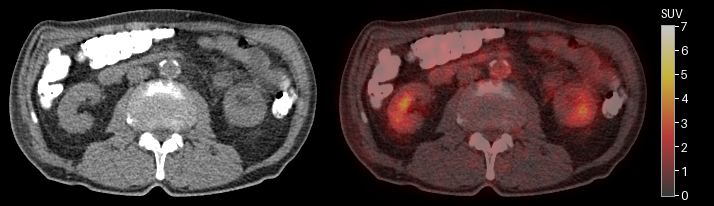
[18F]FDG PET/CT, transverse slice; left: CT; right: fused PET/CT.
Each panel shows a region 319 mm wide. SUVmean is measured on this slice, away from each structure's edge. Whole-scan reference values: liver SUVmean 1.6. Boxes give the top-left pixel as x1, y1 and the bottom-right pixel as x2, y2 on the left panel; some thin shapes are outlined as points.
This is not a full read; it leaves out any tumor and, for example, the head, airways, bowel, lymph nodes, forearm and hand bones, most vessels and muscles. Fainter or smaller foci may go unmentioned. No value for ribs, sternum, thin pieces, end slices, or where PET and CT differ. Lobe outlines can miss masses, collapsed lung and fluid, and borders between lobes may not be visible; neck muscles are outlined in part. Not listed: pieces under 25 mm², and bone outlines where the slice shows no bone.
Abdomen.
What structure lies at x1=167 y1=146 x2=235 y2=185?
Left paraspinal muscles, mean SUV 0.5.
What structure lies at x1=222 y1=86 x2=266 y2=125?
Left kidney, mean SUV 2.0, above the liver.
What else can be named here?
Aorta: x1=159 y1=59 x2=180 y2=76; mean SUV 1.6, similar to the liver
Vertebrae (parts of two levels): x1=145 y1=82 x2=180 y2=98 and x1=139 y1=132 x2=149 y2=145 and x1=173 y1=134 x2=183 y2=147 and outline 150,136 161,148 170,139 174,140 177,146 174,150 167,151 164,156 163,178 156,176 158,165 155,152 145,147 145,142
Left psoas muscle: x1=195 y1=97 x2=210 y2=138; mean SUV 0.7
Right paraspinal muscles: x1=84 y1=146 x2=154 y2=182; mean SUV 0.5
IVC: x1=127 y1=66 x2=149 y2=81; mean SUV 1.1, below the liver
Right psoas muscle: x1=110 y1=99 x2=126 y2=135; mean SUV 0.5
Right kidney: x1=58 y1=83 x2=100 y2=131; mean SUV 2.2, above the liver